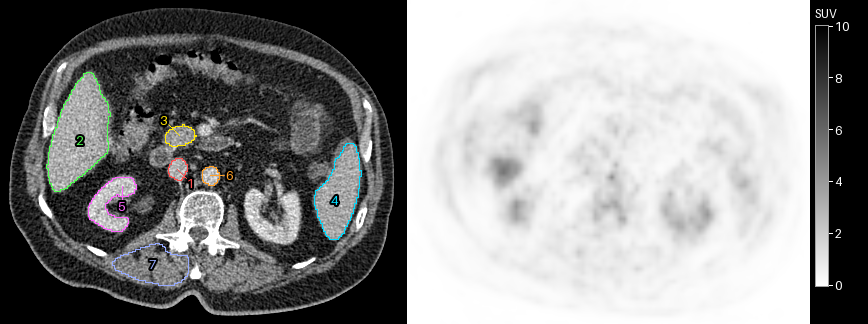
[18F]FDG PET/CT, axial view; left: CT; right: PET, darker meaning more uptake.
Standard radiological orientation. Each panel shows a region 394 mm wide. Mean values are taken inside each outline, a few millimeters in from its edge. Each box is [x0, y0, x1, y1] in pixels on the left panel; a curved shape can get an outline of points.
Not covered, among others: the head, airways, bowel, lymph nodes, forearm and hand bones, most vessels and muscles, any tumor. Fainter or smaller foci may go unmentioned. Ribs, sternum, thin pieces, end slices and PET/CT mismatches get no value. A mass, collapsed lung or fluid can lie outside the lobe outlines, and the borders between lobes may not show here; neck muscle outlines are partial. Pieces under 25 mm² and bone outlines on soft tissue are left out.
Abdomen.
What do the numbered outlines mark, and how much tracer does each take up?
1: IVC, mean SUV 1.5
2: liver, mean SUV 1.0
3: pancreas, mean SUV 0.8
4: spleen, mean SUV 1.2
5: right kidney
6: aorta, mean SUV 2.0
7: right paraspinal muscles, mean SUV 0.7
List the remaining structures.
Left kidney: [245, 189, 301, 243]; mean SUV 1.9
Left paraspinal muscles: [205, 249, 271, 290]; mean SUV 0.6
Left psoas muscle: [225, 206, 237, 236]
Right psoas muscle: [162, 206, 174, 228]
Vertebrae (parts of two levels): [157, 190, 237, 254] and [180, 243, 187, 250] and [191, 267, 199, 277]; mean SUV 2.0
Right ribs: [43, 121, 53, 134] and [38, 195, 50, 216] and [88, 246, 105, 254]
Left ribs: [365, 146, 370, 160] and [357, 207, 365, 226] and [294, 258, 314, 266]
There is also increased uptake at [89, 160, 108, 177] (SUV up to 5.3 here).